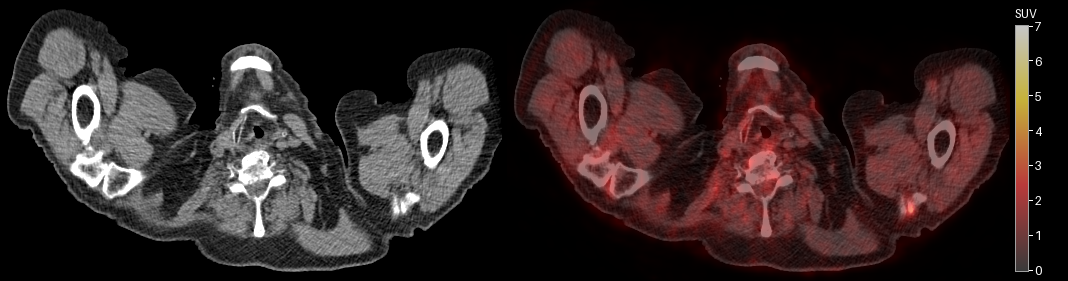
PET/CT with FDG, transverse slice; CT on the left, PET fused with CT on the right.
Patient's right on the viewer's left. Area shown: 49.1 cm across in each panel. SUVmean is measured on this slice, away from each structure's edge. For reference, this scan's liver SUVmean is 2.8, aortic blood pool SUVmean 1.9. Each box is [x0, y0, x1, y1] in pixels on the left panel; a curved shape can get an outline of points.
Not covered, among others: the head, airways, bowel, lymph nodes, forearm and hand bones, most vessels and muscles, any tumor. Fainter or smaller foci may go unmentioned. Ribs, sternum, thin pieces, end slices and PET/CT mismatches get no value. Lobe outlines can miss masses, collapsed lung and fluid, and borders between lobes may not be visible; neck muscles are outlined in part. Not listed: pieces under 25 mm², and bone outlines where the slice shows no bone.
Level of the lower cervical spine.
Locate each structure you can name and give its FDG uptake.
Structures:
- Left deep back muscles (part): [266, 195, 294, 226]; SUVmean about 1.0
- Right deep back muscles (part): [214, 197, 250, 226]; SUVmean about 1.3
- Left clavicle: [393, 200, 398, 213]
- Right clavicle: [103, 163, 145, 196]; SUVmean about 0.9
- Left humerus: [421, 119, 447, 169]; SUVmean about 0.6
- Right humerus: [72, 84, 102, 153]; SUVmean about 0.6
- Left scapula: [401, 192, 419, 212]
- Right scapula: [70, 151, 106, 187]; SUVmean about 1.1
- Cervical vertebrae (parts of three levels): [247, 150, 262, 157] and [228, 153, 284, 182] and [272, 175, 284, 185] and [268, 177, 281, 188] and [228, 184, 245, 191] and [254, 197, 264, 236]; SUVmean about 1.4